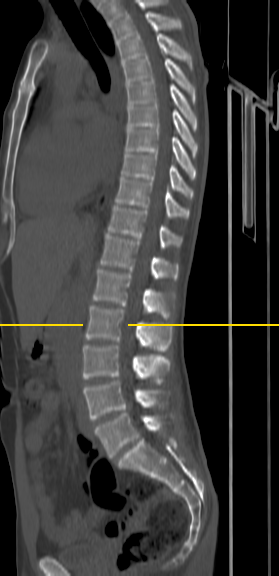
The yellow line on this side view shows where the following axial slice lies.
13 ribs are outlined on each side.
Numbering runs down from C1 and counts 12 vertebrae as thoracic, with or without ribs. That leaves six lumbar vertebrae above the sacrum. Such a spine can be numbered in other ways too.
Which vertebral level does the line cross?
The slice is at L3.
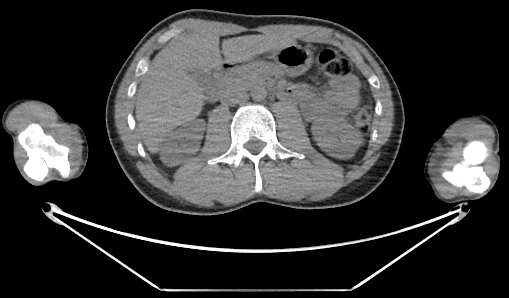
Axial CT, soft-tissue window.
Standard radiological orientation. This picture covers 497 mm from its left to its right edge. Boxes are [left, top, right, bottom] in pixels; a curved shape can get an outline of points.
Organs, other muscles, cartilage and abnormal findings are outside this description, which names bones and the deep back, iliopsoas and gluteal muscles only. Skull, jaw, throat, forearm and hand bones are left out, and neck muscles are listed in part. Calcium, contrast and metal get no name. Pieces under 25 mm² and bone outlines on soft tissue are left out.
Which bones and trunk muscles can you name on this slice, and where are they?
L3 vertebra at outline 246,106 266,109 273,119 279,144 303,156 276,155 272,158 266,153 261,156 257,164 261,180 259,190 256,189 255,165 248,156 243,155 236,165 224,161 208,163 229,150 234,115. Left 10th rib at [372, 79, 379, 87]. The left 11th rib is at [376, 103, 381, 113]. Right 9th rib: [136, 64, 144, 74]. Right 10th rib at [128, 84, 134, 96]. Right 11th rib: [128, 116, 133, 128]. Right 12th rib at [138, 145, 143, 156]. Left humerus at [443, 160, 469, 186]. Right humerus at [19, 125, 69, 176]. Left deep back muscles at [263, 159, 338, 198]. Right deep back muscles: [175, 166, 253, 203]. Left psoas at [274, 103, 307, 147]. The right psoas is at [206, 109, 228, 151].